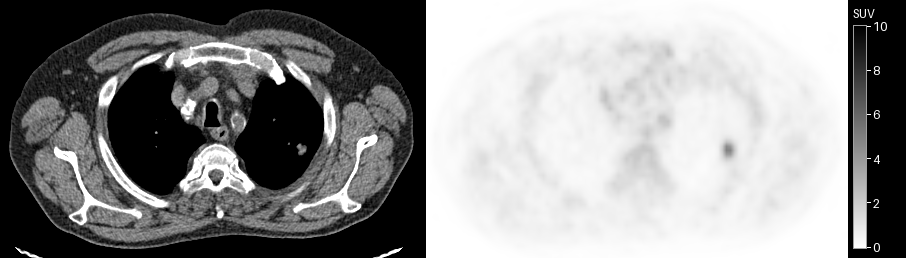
PET/CT with FDG, axial view; left: CT; right: PET, darker meaning more uptake.
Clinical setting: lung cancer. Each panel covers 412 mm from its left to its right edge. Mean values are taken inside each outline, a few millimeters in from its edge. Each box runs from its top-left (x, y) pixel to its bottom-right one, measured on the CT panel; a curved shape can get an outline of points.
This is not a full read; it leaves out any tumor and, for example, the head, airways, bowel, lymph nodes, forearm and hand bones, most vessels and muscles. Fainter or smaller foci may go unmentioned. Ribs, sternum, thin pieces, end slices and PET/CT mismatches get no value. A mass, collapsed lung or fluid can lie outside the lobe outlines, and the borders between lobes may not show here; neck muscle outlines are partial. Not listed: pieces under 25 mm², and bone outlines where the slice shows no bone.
The slice passes through the chest.
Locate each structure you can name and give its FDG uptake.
Anatomy and uptake:
Lower lobe of the left lung: (250, 173) to (275, 187)
Upper lobe of the left lung: (236, 79) to (323, 187); mean SUV 0.4
Upper lobe of the right lung: (108, 66) to (203, 193); mean SUV 0.4
Left paraspinal muscles: (222, 190) to (252, 215); mean SUV 0.7
Right paraspinal muscles: (177, 191) to (212, 216); mean SUV 0.6
Left scapula: outline (370, 135) (375, 135) (376, 141) (361, 151) (357, 169) (347, 187) (347, 196) (359, 207) (345, 211) (338, 202) (330, 200) (296, 211) (295, 207) (300, 203) (317, 202) (344, 186) (355, 166) (358, 141); mean SUV 1.0
Right scapula: outline (55, 148) (75, 154) (81, 181) (95, 199) (119, 209) (135, 209) (139, 216) (93, 205) (88, 208) (83, 223) (73, 220) (70, 215) (82, 206) (84, 196) (72, 165) (57, 157); mean SUV 0.8
Sternum: (188, 42) to (249, 64)
Vertebrae (parts of two levels): (199, 143) to (233, 162) and outline (207, 166) (215, 166) (207, 171) (211, 185) (218, 186) (225, 175) (224, 170) (217, 166) (227, 166) (227, 172) (240, 180) (247, 192) (241, 193) (224, 185) (220, 189) (202, 187) (189, 195) (185, 193) (188, 183) (200, 179) and (216, 205) to (223, 216); mean SUV 1.5
Right ribs: (133, 54) to (160, 68) and (99, 79) to (115, 105) and outline (100, 137) (126, 178) (139, 190) (166, 202) (165, 205) (144, 201) (117, 181) (102, 155) and (181, 160) to (200, 187)
Left ribs: (288, 63) to (310, 87) and (276, 77) to (284, 84) and (324, 99) to (333, 144) and (232, 161) to (253, 189)
A focus of increased uptake lies in the left lung field, in or next to the upper lobe of the left lung, at (298, 144) to (306, 155); SUV up to 4.9 here.